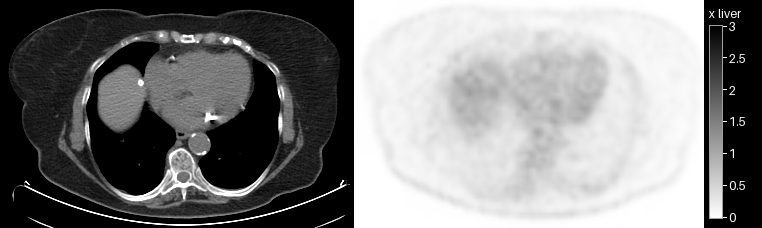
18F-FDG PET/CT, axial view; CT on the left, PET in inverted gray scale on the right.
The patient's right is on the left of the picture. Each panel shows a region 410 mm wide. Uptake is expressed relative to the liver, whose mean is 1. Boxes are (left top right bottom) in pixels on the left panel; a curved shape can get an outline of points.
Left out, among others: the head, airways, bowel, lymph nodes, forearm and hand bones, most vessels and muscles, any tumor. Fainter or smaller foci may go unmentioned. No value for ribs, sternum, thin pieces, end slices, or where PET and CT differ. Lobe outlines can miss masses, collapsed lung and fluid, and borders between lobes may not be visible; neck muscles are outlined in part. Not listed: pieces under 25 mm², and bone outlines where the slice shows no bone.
Level of the lung bases and upper abdomen.
The liver is at (98 65 143 128), here 0.9 times the whole liver's mean. Lower lobe of the left lung (199 83 279 188): about 0.3 x liver. The lower lobe of the right lung is at (87 83 174 194), about 0.3 x liver. Middle lobe of the right lung, outline 136,42 157,45 156,50 148,57 143,72 134,64 124,62 117,64 93,83 97,70 112,55, about 0.4 x liver. Upper lobe of the left lung at (254 63 275 86). Heart muscle at outline 229,54 245,59 250,69 250,85 238,112 228,121 215,124 210,120 228,112 241,94 244,83 241,65 236,60 226,60 205,81 190,85 188,83 214,60. Left atrium, (165 97 206 127), about 0.8 x liver. The right atrium is at (143 61 179 109), about 0.7 x liver. Left ventricle, (187 60 243 119), about 0.8 x liver. The right ventricle is at (165 49 222 84), about 0.7 x liver. The aorta is at (188 132 210 154), about 0.7 x liver. Left paraspinal muscles at (188 188 208 198). The right paraspinal muscles are at (155 189 179 203). Sternum: (178 35 198 42). Vertebrae (parts of two levels) (161 149 206 193) and (181 189 185 197): about 0.7 x liver. Right ribs at (91 59 102 70) and (82 86 89 104) and (85 122 90 146) and outline 167,172 169,173 167,181 160,192 152,197 129,200 114,190 131,196 144,195 159,186. The left ribs are at (245 46 253 54) and (269 64 278 75) and (278 85 283 100) and (278 115 281 133) and outline 197,169 207,184 230,192 247,188 267,170 259,183 250,191 242,195 228,196 214,193 208,189 197,176.